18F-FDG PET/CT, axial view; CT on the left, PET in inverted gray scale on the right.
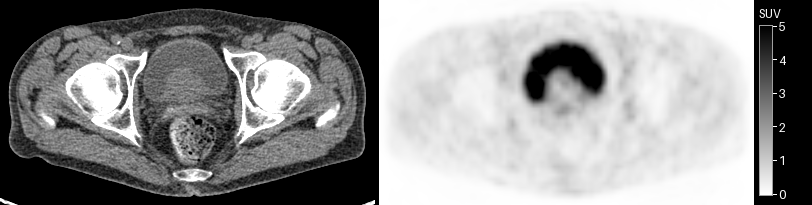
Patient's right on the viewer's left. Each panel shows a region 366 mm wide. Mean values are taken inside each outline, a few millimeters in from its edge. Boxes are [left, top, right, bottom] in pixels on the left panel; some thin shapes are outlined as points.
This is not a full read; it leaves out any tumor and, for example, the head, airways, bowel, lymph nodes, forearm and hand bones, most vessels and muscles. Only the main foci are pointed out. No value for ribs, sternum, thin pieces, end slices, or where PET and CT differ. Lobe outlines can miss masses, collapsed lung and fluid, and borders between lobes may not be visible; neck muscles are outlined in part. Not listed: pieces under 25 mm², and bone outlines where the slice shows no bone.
Pelvis.
Structures:
- Urinary bladder: [144, 39, 226, 100]; peak over SUV 5, where the scale ends
- Left external iliac or femoral artery: [253, 32, 263, 42]
- Right external iliac or femoral artery: [111, 35, 121, 43]
- Left external iliac or femoral vein: [242, 37, 253, 48]
- Right external iliac or femoral vein: [120, 38, 132, 50]
- Left gluteus maximus: [219, 126, 343, 179]; SUVmean about 0.6
- Right gluteus maximus: outline 30,126 101,138 152,161 166,177 163,182 151,182 109,163 50,150 30,136; SUVmean about 0.6
- Right gluteus medius: [19, 72, 42, 119]; SUVmean about 0.5
- Right gluteus minimus: [37, 86, 52, 110]
- Left iliopsoas: [259, 32, 298, 56]; SUVmean about 0.6
- Right iliopsoas: [77, 34, 112, 56]; SUVmean about 0.5
- Left hip bone around the acetabulum: outline 224,49 231,54 258,52 263,55 266,63 255,73 254,68 247,74 247,90 250,94 252,91 259,103 280,111 283,117 272,127 257,130 241,142 237,139 237,132 242,122 242,94 239,80 225,60; SUVmean about 0.8
- Right hip bone around the acetabulum: [91, 52, 147, 143]; SUVmean about 0.7
- Coccyx or lowest sacrum: [182, 169, 204, 180]
- Left femur: [251, 59, 312, 114] and [316, 102, 339, 127]; SUVmean about 0.4
- Right femur: [63, 62, 122, 116] and [37, 109, 54, 127]; SUVmean about 0.3